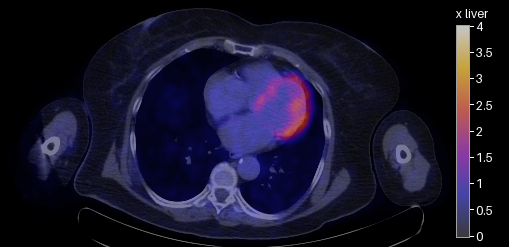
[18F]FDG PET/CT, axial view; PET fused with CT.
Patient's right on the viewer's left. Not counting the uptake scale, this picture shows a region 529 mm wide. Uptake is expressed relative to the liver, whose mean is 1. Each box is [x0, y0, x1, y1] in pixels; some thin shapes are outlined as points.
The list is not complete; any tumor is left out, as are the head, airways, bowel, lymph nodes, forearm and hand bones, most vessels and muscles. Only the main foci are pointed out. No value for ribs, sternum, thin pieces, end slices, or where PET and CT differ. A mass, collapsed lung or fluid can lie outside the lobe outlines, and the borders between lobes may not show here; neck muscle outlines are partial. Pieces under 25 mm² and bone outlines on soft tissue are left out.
Chest.
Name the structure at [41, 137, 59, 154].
Right humerus, mean uptake 0.2 times the liver's.
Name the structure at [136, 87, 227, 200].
Right lower lobe, mean uptake 0.3 times the liver's.
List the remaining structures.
Vertebrae (parts of two levels): outline 219,165 226,165 233,170 235,175 235,182 231,188 233,201 226,201 230,191 223,186 213,189 214,200 207,197 212,191 213,170 and [212, 201, 229, 212] and [197, 201, 204, 206] and [235, 206, 240, 211]
Myocardium: outline 282,78 292,80 302,88 306,109 299,126 288,136 274,141 271,137 287,128 298,113 299,98 296,91 289,85 282,85 263,99 249,104 248,101 267,84; peak uptake 2.5 times the liver's mean
Right middle lobe: [145, 50, 235, 109]; mean uptake 0.2 times the liver's
Left upper lobe: [285, 82, 323, 145]; mean uptake 0.5 times the liver's
Left lower lobe: [241, 143, 322, 213]; mean uptake 0.4 times the liver's
Left ribs: [311, 79, 323, 95] and [323, 118, 330, 138] and [311, 154, 325, 189] and outline 237,189 245,202 261,213 276,215 290,209 292,211 274,219 251,215 237,201 235,196
Left ventricle: [249, 86, 298, 136]; mean uptake 1.0 times the liver's
Right ribs: [147, 63, 165, 79] and [133, 98, 140, 113] and [131, 127, 135, 156] and outline 142,180 158,197 170,202 188,201 197,196 207,185 209,191 202,199 189,206 167,206 153,199 142,184
Left atrium: [221, 114, 270, 150]; mean uptake 0.7 times the liver's
Left humerus: [396, 145, 410, 162]; mean uptake 0.3 times the liver's
Aorta: [237, 156, 259, 179]; mean uptake 0.7 times the liver's
Right atrium: [202, 73, 243, 118]; mean uptake 0.7 times the liver's
Sternum: [231, 43, 257, 54]
Right ventricle: [231, 62, 282, 101]; mean uptake 0.7 times the liver's
Right deep back muscles: [185, 205, 214, 218]; mean uptake 0.4 times the liver's
Left deep back muscles: [222, 208, 254, 224]; mean uptake 0.5 times the liver's